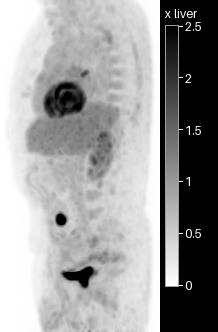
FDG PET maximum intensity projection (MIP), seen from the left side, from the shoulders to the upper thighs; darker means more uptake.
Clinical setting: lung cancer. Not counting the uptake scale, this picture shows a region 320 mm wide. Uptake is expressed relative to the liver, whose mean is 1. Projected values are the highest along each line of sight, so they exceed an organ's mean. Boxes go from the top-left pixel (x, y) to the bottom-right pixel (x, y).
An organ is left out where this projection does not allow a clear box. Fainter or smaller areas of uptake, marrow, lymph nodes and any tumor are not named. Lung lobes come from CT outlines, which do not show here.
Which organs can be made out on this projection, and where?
Heart (30, 69) to (94, 122): peak above 2.5 times the liver's mean, the top of the scale. Liver (23, 100) to (120, 162): projected value about 1.1 x the liver's mean. Urinary bladder (57, 266) to (94, 287): peak above 2.5 times the liver's mean, the top of the scale. Kidney region, (85, 124) to (114, 172), peak uptake 1.9 times the liver's mean.
A focus of increased uptake lies at the level of the chest, at (80, 69) to (88, 77); peak uptake 1.9 times the liver's mean.
Further increased uptake at (55, 214) to (66, 225) (peak above 2.5 times the liver's mean, the top of the scale) lies outside the named organs, though on this projection it may overlap them.